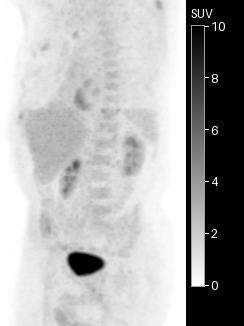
MIP of an FDG PET scan, seen from 45° left of the front (left anterior oblique), shoulders to thighs, in inverted gray scale.
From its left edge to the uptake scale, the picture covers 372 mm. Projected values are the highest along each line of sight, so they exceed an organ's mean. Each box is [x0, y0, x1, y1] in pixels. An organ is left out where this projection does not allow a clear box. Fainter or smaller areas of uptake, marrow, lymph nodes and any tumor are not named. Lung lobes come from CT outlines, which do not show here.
| Structure | Location | Uptake |
|---|---|---|
| heart | [55, 65, 107, 113] | peak SUV 5.1 in this picture |
| liver | [19, 101, 87, 189] | projected value about SUV 2.6 |
| spleen | [114, 104, 156, 146] | projected value about SUV 1.8 |
| left kidney | [115, 125, 145, 177] | peak SUV 4.8 in this picture |
| right kidney | [54, 153, 84, 201] | peak SUV 6.9 in this picture |
| urinary bladder | [60, 248, 107, 278] | peak above SUV 10, the top of the scale |